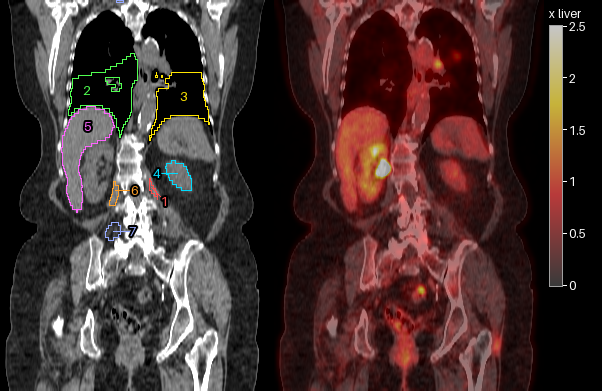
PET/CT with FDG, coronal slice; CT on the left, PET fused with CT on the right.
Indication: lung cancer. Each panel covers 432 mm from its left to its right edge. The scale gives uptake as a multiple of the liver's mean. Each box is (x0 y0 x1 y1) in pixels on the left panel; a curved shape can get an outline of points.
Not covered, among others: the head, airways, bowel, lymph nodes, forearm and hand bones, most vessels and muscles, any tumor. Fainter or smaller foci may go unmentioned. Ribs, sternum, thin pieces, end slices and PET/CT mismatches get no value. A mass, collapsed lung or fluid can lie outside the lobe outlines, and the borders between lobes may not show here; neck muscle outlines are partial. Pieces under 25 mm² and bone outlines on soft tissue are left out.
The plane lies in the middle of the trunk.
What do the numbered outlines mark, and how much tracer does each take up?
1: left psoas muscle
2: lower lobe of the right lung, about 0.3 x liver
3: lower lobe of the left lung, about 0.3 x liver
4: left kidney, about 0.9 x liver
5: liver, here 1.0 times the whole liver's mean
6: right psoas muscle
7: right paraspinal muscles, about 0.2 x liver
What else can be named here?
Right kidney: (83 141 113 202); about 1.4 x liver
Upper lobe of the left lung: (143 9 201 71); about 0.3 x liver
Upper lobe of the right lung: (72 13 132 77); about 0.3 x liver
Spleen: (157 116 214 162); about 0.6 x liver
Aorta: (138 91 155 134) and (142 41 159 68); about 0.7 x liver
Pulmonary artery: (157 59 169 74)
Right gluteus maximus: (44 278 63 321)
Left gluteus medius: (190 250 229 327); about 0.2 x liver
Right gluteus medius: (70 241 88 293); about 0.3 x liver
Left gluteus minimus: (190 297 204 324)
Left iliac bone, acetabulum and ischium: outline 188,241 199,241 200,244 203,244 202,249 199,249 198,252 191,256 186,272 186,293 193,324 191,331 185,335 178,346 172,352 169,352 168,356 165,356 161,362 157,362 157,353 167,346 170,328 177,309 176,297 170,287 169,278 174,268 174,260 181,259 181,253; about 0.5 x liver
Right iliac bone: (86 238 101 290); about 0.6 x liver
Right pelvic bone: (80 310 99 356); about 0.4 x liver
Sacrum: (125 247 172 281) and (102 247 127 284); about 0.5 x liver
Right clavicle: (75 0 87 5)
Left femur: (186 328 217 390); about 0.2 x liver
Right femur: (53 319 62 337)
Left humerus: (211 0 228 8)
Right humerus: (46 0 50 8)
Left scapula: (206 0 221 24) and (219 53 223 83)
Right scapula: outline 51,0 63,0 64,3 65,0 70,0 71,3 74,0 77,3 76,15 69,15 60,31 58,52 53,72 52,93 48,69 53,46 53,34 56,30 56,19 50,15 52,12 50,8
Vertebrae (parts of 10 levels): (121 0 131 8) and (134 0 147 5) and (121 6 147 24) and (131 25 141 37) and (125 135 135 140) and (118 141 142 159) and (117 160 141 180) and (136 178 142 190) and (121 181 129 193) and (116 197 136 227) and (138 197 155 227) and (124 216 127 224) and (125 216 151 240) and (162 222 165 224) and outline 150,231 152,231 152,243 150,243 149,246 140,246 139,243 132,243 127,249 121,249 119,246 119,241 128,244 132,238 141,238 142,241 145,241 146,238 149,237; about 0.6 x liver
Right ribs: (116 9 121 15) and (86 16 95 24) and (77 31 80 37) and (72 44 74 49) and (70 53 73 62) and (68 66 71 74) and (67 81 70 90) and (67 100 69 105) and (64 119 66 127) and (58 141 60 149) and (59 169 61 174)
Left ribs: (150 6 153 8) and (179 13 186 21) and (191 25 196 33) and (198 38 202 43) and (200 44 203 52) and (202 56 205 65) and (203 75 206 83) and (204 94 208 102) and (209 116 213 124) and (215 144 219 152) and (214 172 216 180)
On PET there is increased uptake at (98 147 104 155) and (102 160 115 177), in or next to the right kidney (highest among them: peak above the display maximum of 2.5 x liver).